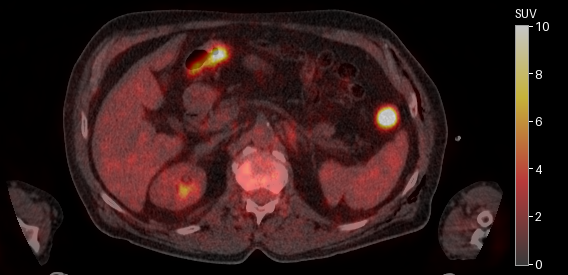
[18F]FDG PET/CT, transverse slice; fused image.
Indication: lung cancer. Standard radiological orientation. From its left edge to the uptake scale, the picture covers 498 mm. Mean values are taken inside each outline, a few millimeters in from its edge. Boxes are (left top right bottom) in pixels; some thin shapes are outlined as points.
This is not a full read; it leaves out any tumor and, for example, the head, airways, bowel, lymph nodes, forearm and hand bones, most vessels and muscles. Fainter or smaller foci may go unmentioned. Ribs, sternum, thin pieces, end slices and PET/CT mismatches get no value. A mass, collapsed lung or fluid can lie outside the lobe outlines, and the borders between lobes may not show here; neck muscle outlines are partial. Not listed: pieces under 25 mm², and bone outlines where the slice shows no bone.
The slice passes through the abdomen.
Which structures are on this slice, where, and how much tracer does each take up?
Outlined structures:
Left adrenal: (283 121 303 149)
Right kidney: (151 163 207 209); mean SUV 2.6
Liver: (92 33 187 211) and (163 73 168 83); mean SUV 1.9
Pancreas: (209 96 245 119) and (312 123 334 140); mean SUV 1.1
Spleen: (317 133 407 209); mean SUV 2.1
Stomach with its contents: (186 83 217 103); mean SUV 1.8; within 1 cm of its outline or inside it: SUV up to 5.4 here
Aorta: (249 124 274 146); mean SUV 1.8
IVC: (212 132 228 142)
Portal or splenic vein: (203 107 239 129) and (300 127 342 148) and (254 100 296 123)
Left paraspinal muscles: (264 213 331 251); mean SUV 1.0
Right paraspinal muscles: (188 213 253 251); mean SUV 0.9
Right psoas muscle: (228 178 233 191)
Right humerus: (20 221 39 251)
Vertebra: (274 152 283 160) and (232 161 287 194) and outline 277,198 273,211 266,212 259,222 257,215 246,208 248,203 246,200 250,200 257,206 262,207
Right ribs: (81 115 86 137) and (103 195 123 212) and (178 226 199 234)
Left ribs: (409 95 416 117) and (401 172 416 195) and (338 221 365 229)
On PET there is increased uptake at (178 183 195 198), in or next to the right kidney (SUV up to 6.6 here).
There is also increased uptake at (375 106 397 129) (peak above the display maximum of SUV 10), outside the named organs. Uptake is also increased at (189 45 229 73) (peak above the display maximum of SUV 10).